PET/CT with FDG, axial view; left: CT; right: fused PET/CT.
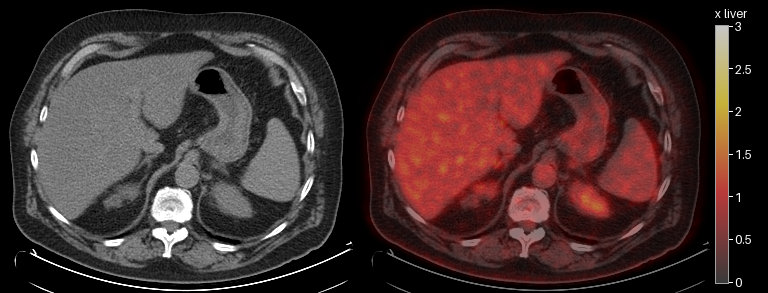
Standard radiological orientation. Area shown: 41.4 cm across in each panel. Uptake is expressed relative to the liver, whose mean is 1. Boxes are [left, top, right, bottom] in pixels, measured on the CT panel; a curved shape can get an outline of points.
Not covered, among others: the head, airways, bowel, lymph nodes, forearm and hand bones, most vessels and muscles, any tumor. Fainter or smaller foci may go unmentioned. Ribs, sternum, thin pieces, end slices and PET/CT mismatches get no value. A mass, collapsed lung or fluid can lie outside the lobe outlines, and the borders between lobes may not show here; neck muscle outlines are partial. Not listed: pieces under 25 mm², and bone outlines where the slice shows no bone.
Abdominal level.
Anatomy and uptake:
- Left adrenal: [213, 162, 218, 168]
- Right adrenal: [136, 154, 155, 169]
- Left kidney: [215, 184, 250, 216]; about 1.2 x liver
- Right kidney: [105, 185, 139, 206]
- Liver: [37, 52, 212, 219]; here 1.0 times the whole liver's mean
- Spleen: [241, 117, 299, 201]; about 0.7 x liver
- Stomach with its contents: [190, 66, 251, 164]; about 0.5 x liver
- Aorta: [174, 162, 199, 187]; about 0.8 x liver
- IVC: [142, 139, 163, 152]
- Portal or splenic vein: [131, 94, 139, 115]
- Left paraspinal muscles: [173, 240, 228, 267]; about 0.3 x liver
- Right paraspinal muscles: [102, 238, 161, 261]; about 0.4 x liver
- Vertebrae (parts of two levels): [152, 188, 190, 222] and [178, 229, 186, 233] and outline 160,231 165,231 169,236 176,233 185,235 184,238 171,245 168,257 163,255 166,250 164,242 153,234
- Right ribs: [40, 107, 46, 121] and [31, 151, 36, 168] and [49, 207, 67, 223] and [104, 239, 123, 245]
- Left ribs: [294, 88, 304, 103] and [308, 133, 313, 151] and [300, 178, 312, 200] and [264, 223, 286, 238] and [213, 244, 235, 250]